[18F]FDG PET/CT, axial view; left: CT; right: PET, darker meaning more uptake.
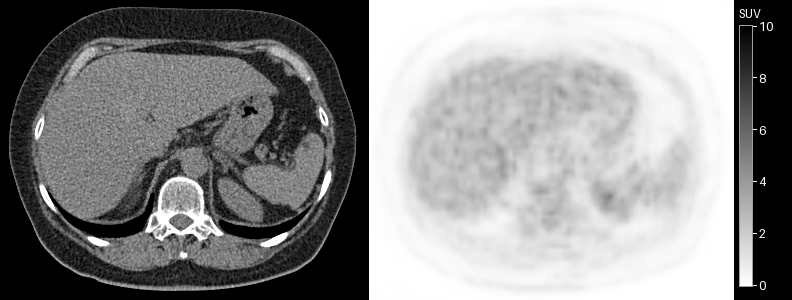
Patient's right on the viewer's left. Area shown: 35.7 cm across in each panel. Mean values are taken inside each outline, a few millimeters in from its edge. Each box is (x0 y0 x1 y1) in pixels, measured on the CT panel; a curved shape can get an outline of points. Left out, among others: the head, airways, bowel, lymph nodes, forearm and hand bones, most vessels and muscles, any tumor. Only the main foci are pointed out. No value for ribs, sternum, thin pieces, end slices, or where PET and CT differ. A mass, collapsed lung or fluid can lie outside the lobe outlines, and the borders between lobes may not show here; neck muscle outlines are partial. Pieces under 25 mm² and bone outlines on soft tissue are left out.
Level of the lung bases and upper abdomen.
The left adrenal gland is at (215 152 232 171). Right adrenal gland: (135 160 147 182). Left kidney (218 177 263 221): SUVmean 3.2. The right kidney is at (125 191 140 208). Liver, (39 52 275 218), SUVmean 2.5. Left lower lobe: outline 302,214 287,230 258,238 236,235 222,227 222,223 227,223 253,229 275,228. The right lower lobe is at outline 150,203 143,225 134,233 121,236 94,235 71,224 62,213 91,225 118,226 143,216. Spleen (242 134 323 208): SUVmean 2.2. The stomach is at (215 92 272 153), SUVmean 2.2. Aorta, (181 148 207 176), SUVmean 2.2. Inferior vena cava (139 143 164 159): SUVmean 2.5. Portal and splenic vein: (142 102 150 116). Left deep back muscles, (188 239 257 267), SUVmean 1.0. Right deep back muscles (110 237 177 267): SUVmean 1.0. Vertebra (153 177 209 239): SUVmean 2.4. The right ribs are at (36 116 43 138) and (39 183 53 208) and (146 214 158 231) and (87 236 107 245). Left ribs: (319 106 327 124) and (319 169 331 198) and (203 216 223 235) and (262 232 287 245).
On PET there is increased uptake at (234 194 243 204), in or next to the left kidney (peak SUV 4.9 in this picture).